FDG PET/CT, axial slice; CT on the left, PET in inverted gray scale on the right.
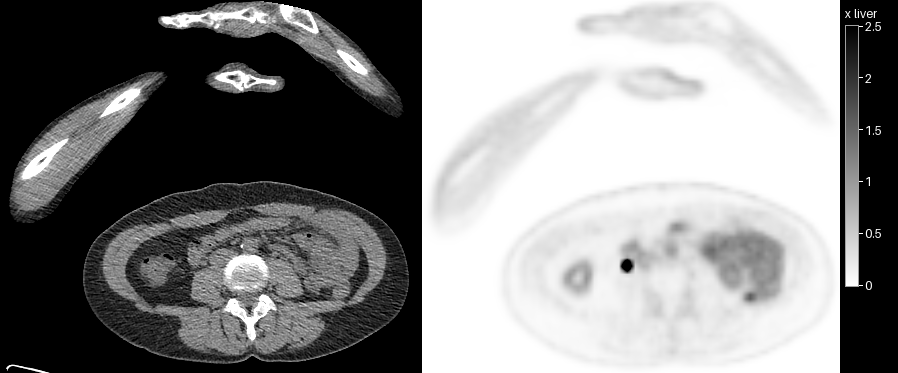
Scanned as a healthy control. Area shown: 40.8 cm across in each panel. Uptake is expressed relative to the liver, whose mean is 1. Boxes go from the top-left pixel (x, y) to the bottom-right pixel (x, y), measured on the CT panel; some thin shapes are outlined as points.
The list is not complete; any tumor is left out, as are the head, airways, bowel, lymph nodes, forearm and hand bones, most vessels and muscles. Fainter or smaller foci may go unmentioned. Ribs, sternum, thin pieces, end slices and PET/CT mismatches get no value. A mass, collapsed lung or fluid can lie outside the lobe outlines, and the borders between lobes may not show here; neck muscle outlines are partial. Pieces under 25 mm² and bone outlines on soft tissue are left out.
The slice passes through the abdomen.
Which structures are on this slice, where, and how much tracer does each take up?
The aorta is at (241, 237) to (258, 253), mean uptake 0.8 times the liver's. The inferior vena cava is at (216, 250) to (229, 256). Left deep back muscles, (260, 308) to (319, 350), mean uptake 0.2 times the liver's. Right deep back muscles, (181, 315) to (243, 351), mean uptake 0.2 times the liver's. Left psoas, (269, 260) to (300, 296), mean uptake 0.2 times the liver's. Right psoas (192, 264) to (220, 302): mean uptake 0.2 times the liver's away from the focus. Vertebrae (parts of two levels): (224, 255) to (267, 277) and (260, 294) to (274, 310) and (223, 298) to (237, 311) and outline (260, 301) (268, 310) (254, 321) (254, 337) (251, 339) (248, 336) (248, 324) (232, 313) (231, 309) (237, 304) (243, 309) (245, 316) (251, 318).
Focal uptake at the edge of the right psoas, at (199, 259) to (210, 271): peak over 2.5 x liver, where the scale ends.